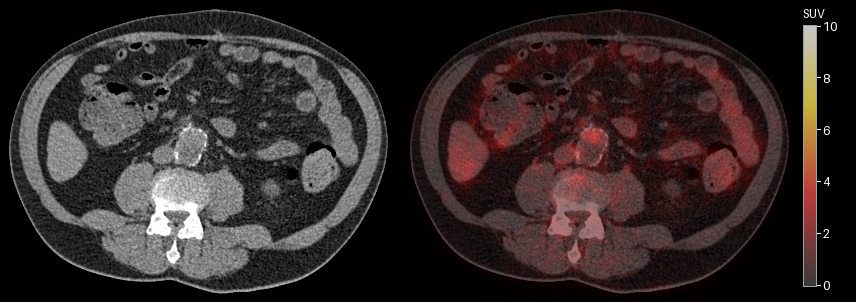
[18F]FDG PET/CT, transverse slice; left: CT; right: fused PET/CT.
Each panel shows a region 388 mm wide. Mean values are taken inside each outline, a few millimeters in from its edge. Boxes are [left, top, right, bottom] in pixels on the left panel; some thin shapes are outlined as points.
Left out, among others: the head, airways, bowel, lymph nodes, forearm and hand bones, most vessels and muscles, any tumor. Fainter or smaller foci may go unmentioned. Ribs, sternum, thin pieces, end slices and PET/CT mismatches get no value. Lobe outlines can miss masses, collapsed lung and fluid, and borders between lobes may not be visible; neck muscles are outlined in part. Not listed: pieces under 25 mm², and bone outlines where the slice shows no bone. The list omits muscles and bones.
The slice passes through the abdomen.
The left kidney is at [264, 181, 278, 195]. Liver [47, 121, 87, 181]: SUVmean 1.8. Aorta, [174, 127, 206, 164], SUVmean 1.8. Inferior vena cava, [153, 145, 173, 163], SUVmean 1.4.